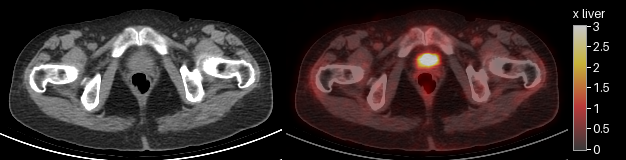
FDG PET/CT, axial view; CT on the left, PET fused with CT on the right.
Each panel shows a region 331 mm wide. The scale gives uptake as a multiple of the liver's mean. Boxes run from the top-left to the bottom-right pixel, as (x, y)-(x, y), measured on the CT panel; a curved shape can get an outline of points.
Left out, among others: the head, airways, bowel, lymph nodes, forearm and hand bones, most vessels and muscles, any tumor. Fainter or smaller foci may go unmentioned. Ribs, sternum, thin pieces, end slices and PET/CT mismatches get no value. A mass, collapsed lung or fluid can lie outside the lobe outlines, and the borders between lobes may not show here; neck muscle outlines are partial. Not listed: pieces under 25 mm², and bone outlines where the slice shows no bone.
Pelvis.
On this slice:
- Bladder: (129, 49)-(150, 62)
- Left femoral artery: (190, 38)-(195, 41)
- Left femoral vein: (185, 39)-(190, 43)
- Right femoral vein: (89, 43)-(95, 47)
- Left gluteus maximus: (160, 91)-(243, 132); about 0.3 x liver
- Right gluteus maximus: (34, 94)-(127, 131); about 0.3 x liver
- Left iliopsoas muscle: (196, 38)-(222, 53); about 0.3 x liver
- Right iliopsoas muscle: (66, 46)-(84, 61); about 0.3 x liver
- Left ischium: (180, 66)-(203, 101); about 0.4 x liver
- Left pubis: (139, 28)-(166, 54)
- Right ischium: (81, 74)-(99, 110); about 0.5 x liver
- Right pubis: (112, 28)-(137, 56)
- Left femur: (201, 55)-(254, 87); about 0.2 x liver
- Right femur: (30, 65)-(77, 92); about 0.2 x liver